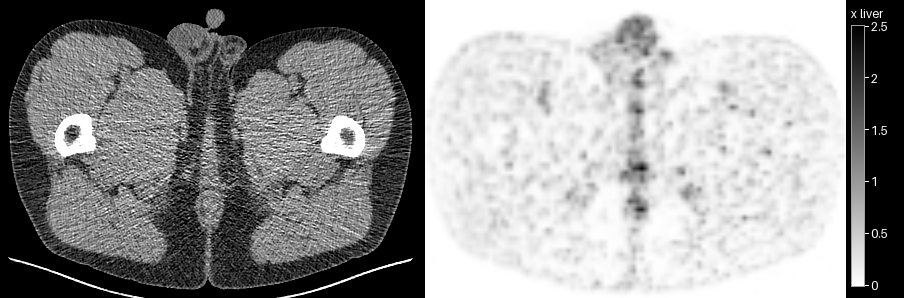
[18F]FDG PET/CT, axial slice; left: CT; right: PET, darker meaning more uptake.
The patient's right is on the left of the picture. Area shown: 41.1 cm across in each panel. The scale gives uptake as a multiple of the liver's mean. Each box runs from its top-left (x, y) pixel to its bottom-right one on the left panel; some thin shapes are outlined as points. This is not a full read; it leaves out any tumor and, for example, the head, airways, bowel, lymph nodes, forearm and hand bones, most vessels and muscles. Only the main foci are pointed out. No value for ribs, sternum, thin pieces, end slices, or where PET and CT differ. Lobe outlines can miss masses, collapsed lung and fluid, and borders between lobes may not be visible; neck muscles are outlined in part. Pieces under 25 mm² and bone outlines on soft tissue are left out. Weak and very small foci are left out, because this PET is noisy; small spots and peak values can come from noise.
Level of the upper thighs, below the pelvic bones.
| Structure | Location | Uptake |
|---|---|---|
| left gluteus maximus | (255, 171) to (368, 261) | mean uptake 0.2 times the liver's |
| right gluteus maximus | (52, 169) to (163, 259) | mean uptake 0.2 times the liver's |
| left femur | (320, 115) to (365, 157) | mean uptake 0.2 times the liver's |
| right femur | (54, 113) to (96, 156) | mean uptake 0.2 times the liver's |